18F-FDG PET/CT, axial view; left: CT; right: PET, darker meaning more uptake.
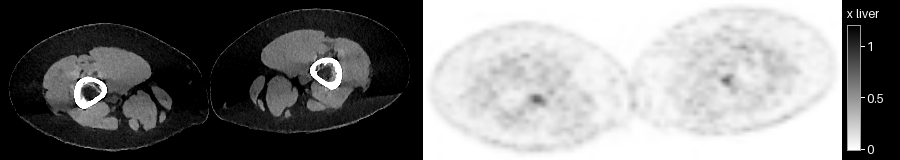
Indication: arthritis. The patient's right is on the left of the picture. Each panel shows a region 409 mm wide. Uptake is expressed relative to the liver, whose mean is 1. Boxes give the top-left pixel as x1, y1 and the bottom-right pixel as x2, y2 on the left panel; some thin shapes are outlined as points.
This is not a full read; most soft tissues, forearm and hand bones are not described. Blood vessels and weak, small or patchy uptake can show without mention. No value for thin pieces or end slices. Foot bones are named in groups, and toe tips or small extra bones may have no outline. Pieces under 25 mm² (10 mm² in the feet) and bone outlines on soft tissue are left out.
The slice passes through the thighs.
[{"structure": "left femur", "location": "x1=311 y1=57 x2=342 y2=88", "uptake": "mean uptake 0.1 times the liver's"}, {"structure": "right femur", "location": "x1=74 y1=75 x2=107 y2=108", "uptake": "mean uptake 0.1 times the liver's"}]